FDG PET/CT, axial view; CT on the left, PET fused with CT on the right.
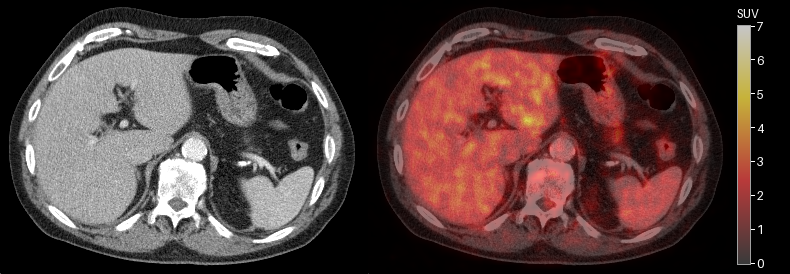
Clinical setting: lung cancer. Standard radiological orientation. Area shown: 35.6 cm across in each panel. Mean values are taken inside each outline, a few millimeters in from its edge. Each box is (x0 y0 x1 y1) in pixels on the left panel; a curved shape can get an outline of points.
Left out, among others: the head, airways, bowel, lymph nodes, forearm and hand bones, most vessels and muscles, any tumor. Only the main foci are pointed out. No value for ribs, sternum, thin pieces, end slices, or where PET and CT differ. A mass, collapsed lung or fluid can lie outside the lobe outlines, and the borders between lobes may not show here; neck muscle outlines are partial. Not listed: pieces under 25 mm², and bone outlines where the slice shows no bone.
Abdomen.
Outlined structures:
Liver: (34 48 196 222); SUVmean 2.6
Spleen: (239 166 313 229); SUVmean 2.0
Stomach: (185 54 256 128) and (242 131 253 144); SUVmean 1.4; within 1 cm of its outline or inside it: peak SUV 4.0 in this picture
Aorta: (182 139 206 161); SUVmean 1.6
Inferior vena cava: (128 145 153 164); SUVmean 1.9
Portal and splenic vein: (250 156 275 173) and (119 119 129 127) and (90 136 96 142)
Left deep back muscles: (180 223 238 253); SUVmean 0.9
Right deep back muscles: (114 219 169 247); SUVmean 0.8
Vertebra: (148 160 204 225); SUVmean 1.9
Right ribs: (48 55 71 81) and (30 100 39 121) and (26 146 33 173) and (50 206 75 227) and (117 214 139 229)
Left ribs: (313 83 327 107) and (325 137 333 162) and (310 179 323 204) and (208 216 229 236) and (253 228 292 242)